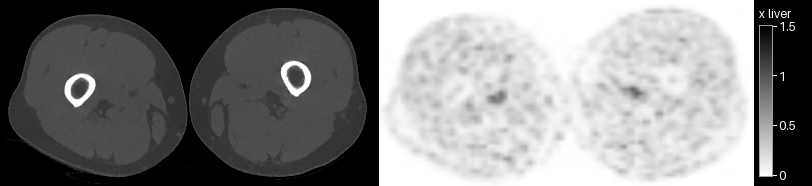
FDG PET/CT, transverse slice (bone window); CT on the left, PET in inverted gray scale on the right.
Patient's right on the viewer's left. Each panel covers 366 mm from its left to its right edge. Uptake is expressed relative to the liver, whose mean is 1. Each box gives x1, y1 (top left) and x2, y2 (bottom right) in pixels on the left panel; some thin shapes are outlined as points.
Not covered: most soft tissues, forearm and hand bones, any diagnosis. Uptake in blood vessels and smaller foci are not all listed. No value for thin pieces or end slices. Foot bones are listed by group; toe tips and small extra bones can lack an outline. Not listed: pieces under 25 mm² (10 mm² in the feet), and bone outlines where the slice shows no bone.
Thighs.
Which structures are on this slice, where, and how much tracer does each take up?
| Structure | Location | Uptake |
|---|---|---|
| left femur | x1=280 y1=58 x2=311 y2=97 | about 0.1 x liver |
| right femur | x1=63 y1=72 x2=96 y2=107 | about 0.1 x liver |